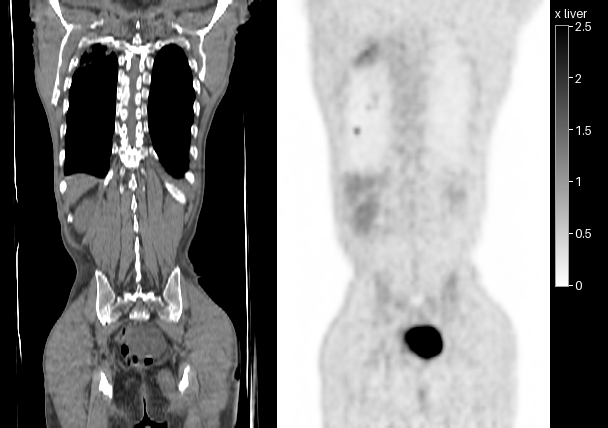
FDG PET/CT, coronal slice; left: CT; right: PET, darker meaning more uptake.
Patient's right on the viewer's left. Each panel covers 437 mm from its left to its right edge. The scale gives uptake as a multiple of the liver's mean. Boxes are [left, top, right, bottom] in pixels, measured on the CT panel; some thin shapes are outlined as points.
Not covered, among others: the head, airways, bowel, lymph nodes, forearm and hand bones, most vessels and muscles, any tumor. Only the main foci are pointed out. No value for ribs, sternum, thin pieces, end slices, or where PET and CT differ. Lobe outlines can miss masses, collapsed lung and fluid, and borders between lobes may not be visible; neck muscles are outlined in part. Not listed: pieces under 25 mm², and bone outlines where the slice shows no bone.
The plane lies in the back part of the trunk.
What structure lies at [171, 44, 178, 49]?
Left upper lobe.
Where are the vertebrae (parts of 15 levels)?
At [136, 22, 139, 27] and [132, 34, 140, 43] and [117, 41, 153, 55] and [126, 56, 130, 68] and [139, 56, 144, 71] and [121, 75, 129, 93] and [136, 78, 140, 90] and [120, 94, 129, 105] and [135, 94, 140, 105] and [120, 109, 126, 121] and [135, 109, 140, 118] and [136, 122, 142, 146] and [120, 125, 126, 143] and [119, 141, 147, 168] and [121, 169, 124, 174] and [141, 169, 144, 174] and [129, 175, 136, 190] and [120, 184, 123, 193] and [131, 194, 136, 211] and [134, 216, 137, 230] and [135, 237, 138, 252] and [135, 253, 139, 268] and [136, 269, 140, 280].
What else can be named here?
Liver: [69, 178, 94, 202]; mean uptake on this slice 1.0 times the whole liver's mean
Right gluteus medius: [85, 278, 95, 311]
Left lower lobe: [149, 47, 194, 174]; mean uptake 0.2 times the liver's
Urinary bladder: [134, 328, 163, 355]; peak above 2.5 times the liver's mean, the top of the scale
Left scapula: outline 218,0 232,0 232,2 227,3 219,18 213,22 209,30 205,31 201,44 204,56 204,74 201,80 199,72 203,65 203,59 199,49 199,44 201,43 199,34 189,33 188,30 177,30 176,25 179,28 207,28 209,22 212,21
Right deep back muscles: [92, 178, 134, 293] and [114, 19, 134, 40]; mean uptake 0.5 times the liver's
Right gluteus maximus: [47, 297, 92, 427]; mean uptake 0.4 times the liver's
Left gluteus medius: [184, 281, 188, 290]
Left ilium: [163, 269, 181, 321]; mean uptake 0.8 times the liver's
Right ribs: [79, 37, 118, 46] and [119, 56, 123, 65] and [69, 59, 77, 71] and [119, 69, 123, 83] and [64, 78, 70, 90] and [117, 87, 120, 99] and [64, 100, 68, 111] and [116, 103, 120, 115] and [115, 122, 119, 133] and [61, 125, 65, 136] and [112, 144, 118, 152] and [59, 150, 63, 165] and [105, 172, 112, 183] and [60, 181, 65, 193] and [68, 216, 71, 221]
Left deep back muscles: [137, 162, 179, 290] and [140, 16, 157, 43]; mean uptake 0.4 times the liver's
Left ischium: [179, 366, 189, 393]
Left gluteus maximus: [159, 284, 230, 427]; mean uptake 0.4 times the liver's
Right ischium: [100, 372, 111, 396]
Left ribs: [155, 37, 189, 49] and [146, 56, 152, 68] and [189, 56, 196, 71] and [143, 72, 150, 83] and [193, 81, 199, 93] and [141, 87, 148, 96] and [193, 103, 199, 115] and [141, 103, 146, 115] and [143, 119, 148, 130] and [191, 125, 197, 136] and [191, 147, 196, 158] and [149, 150, 156, 158] and [187, 172, 193, 180] and [166, 181, 184, 202]
Sacrum: outline 138,284 142,294 153,294 154,297 160,297 160,302 164,306 169,306 170,321 167,318 160,318 157,309 145,302 142,296 136,296 134,302 124,308 115,321 108,321 108,309 110,306 116,305 118,297 123,300 124,294 130,294 132,297 137,290 and [130, 306, 148, 318]; mean uptake 0.7 times the liver's
Right lower lobe: [65, 56, 117, 177]; mean uptake 0.3 times the liver's
Right scapula: outline 49,0 58,0 60,15 62,16 64,22 78,22 79,25 91,25 92,22 97,22 98,19 101,19 101,24 95,24 94,27 73,27 72,30 69,31 66,43 64,44 61,53 60,68 58,69 59,93 55,105 52,97 56,83 57,69 59,65 59,53 62,41 64,40 67,31
Right ilium: [95, 269, 114, 324]; mean uptake 0.8 times the liver's